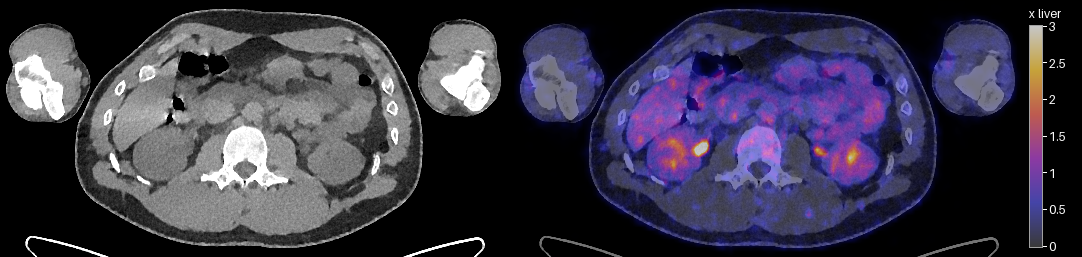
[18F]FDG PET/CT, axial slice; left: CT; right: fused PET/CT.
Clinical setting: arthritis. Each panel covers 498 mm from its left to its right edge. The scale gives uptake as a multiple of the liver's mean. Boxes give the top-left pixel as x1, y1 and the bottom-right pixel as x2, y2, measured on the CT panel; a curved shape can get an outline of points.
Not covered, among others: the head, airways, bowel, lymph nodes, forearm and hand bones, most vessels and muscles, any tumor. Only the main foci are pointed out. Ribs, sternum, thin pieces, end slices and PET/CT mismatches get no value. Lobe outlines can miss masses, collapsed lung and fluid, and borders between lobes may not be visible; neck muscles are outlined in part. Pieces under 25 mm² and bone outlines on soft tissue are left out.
Abdomen.
Anatomy and uptake:
- Left kidney: x1=310 y1=139 x2=363 y2=182; mean uptake 1.3 times the liver's
- Right kidney: x1=133 y1=128 x2=182 y2=176; mean uptake 1.3 times the liver's
- Liver: x1=113 y1=60 x2=177 y2=148; here 1.0 times the whole liver's mean
- Pancreas: x1=210 y1=83 x2=246 y2=96
- Aorta: x1=242 y1=100 x2=263 y2=121; mean uptake 0.8 times the liver's
- Inferior vena cava: x1=207 y1=100 x2=234 y2=122; mean uptake 0.9 times the liver's
- Left deep back muscles: x1=251 y1=183 x2=325 y2=231; mean uptake 0.2 times the liver's
- Right deep back muscles: x1=149 y1=184 x2=240 y2=228; mean uptake 0.2 times the liver's
- Left psoas: x1=269 y1=135 x2=294 y2=170; mean uptake 0.1 times the liver's
- Right psoas: x1=198 y1=137 x2=220 y2=170; mean uptake 0.2 times the liver's
- Left humerus: x1=442 y1=60 x2=484 y2=99; mean uptake 0.1 times the liver's
- Right humerus: x1=15 y1=54 x2=63 y2=118; mean uptake 0.1 times the liver's
- Vertebra: outline 242,126 255,128 263,134 266,143 264,165 270,173 286,181 269,184 253,179 244,190 235,179 225,184 201,179 201,176 217,173 222,167 227,136; mean uptake 0.8 times the liver's
- Right ribs: x1=140 y1=66 x2=150 y2=79 and x1=115 y1=81 x2=123 y2=94 and x1=104 y1=109 x2=110 y2=123 and x1=111 y1=154 x2=119 y2=171 and x1=137 y1=177 x2=148 y2=183
- Left ribs: x1=381 y1=78 x2=393 y2=93 and x1=388 y1=101 x2=397 y2=114 and x1=392 y1=127 x2=397 y2=143 and x1=372 y1=154 x2=379 y2=174
Increased uptake in or close to the left kidney lies at x1=301 y1=148 x2=309 y2=154 and x1=333 y1=150 x2=342 y2=163; highest among them: peak above 3 times the liver's mean, the top of the scale. On PET there is increased uptake at x1=179 y1=141 x2=194 y2=155, in or next to the right kidney (peak above 3 times the liver's mean, the top of the scale).